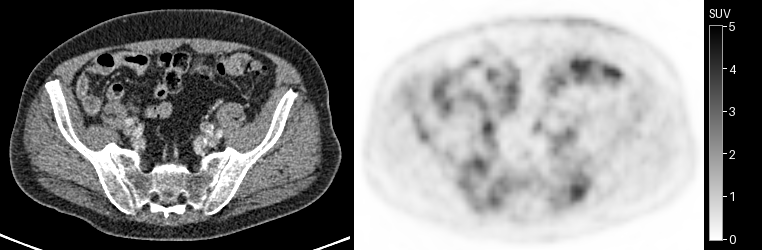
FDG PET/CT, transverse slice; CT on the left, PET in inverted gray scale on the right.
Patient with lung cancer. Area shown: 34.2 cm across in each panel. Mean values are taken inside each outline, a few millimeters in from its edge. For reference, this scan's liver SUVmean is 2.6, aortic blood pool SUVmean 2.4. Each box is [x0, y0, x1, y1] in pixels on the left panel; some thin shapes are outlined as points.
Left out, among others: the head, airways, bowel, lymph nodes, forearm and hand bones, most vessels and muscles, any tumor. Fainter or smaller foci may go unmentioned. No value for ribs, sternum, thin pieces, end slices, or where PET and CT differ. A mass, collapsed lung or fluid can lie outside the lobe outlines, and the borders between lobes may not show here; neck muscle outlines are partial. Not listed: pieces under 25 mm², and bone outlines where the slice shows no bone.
Pelvis.
Anatomy and uptake:
Left iliac artery: [216, 129, 222, 137]
Right iliac artery: [125, 118, 133, 125]
Left iliac vein: [203, 134, 219, 145]
Right iliac vein: [123, 126, 133, 134]
Left deep back muscles: [174, 212, 196, 224]
Right deep back muscles: [139, 209, 161, 224]
Left gluteus maximus: outline 297,181 305,183 298,193 272,204 233,213 246,198; SUVmean about 0.5
Right gluteus maximus: outline 40,175 87,192 112,209 112,216 103,216 52,193 40,184; SUVmean about 0.5
Left gluteus medius: [240, 109, 318, 193]; SUVmean about 0.7
Right gluteus medius: [25, 115, 98, 188]; SUVmean about 0.6
Left gluteus minimus: outline 294,100 299,100 302,104 295,130 289,139 274,148 285,127; SUVmean about 0.8
Right gluteus minimus: outline 43,98 47,98 51,114 68,148 52,137 43,116
Left iliopsoas: [217, 88, 284, 150]; SUVmean about 0.9
Right iliopsoas: [68, 98, 125, 148]; SUVmean about 0.9
Left ilium: outline 290,89 296,96 278,139 245,171 232,197 215,213 205,213 206,203 228,162 228,149 244,154 255,148 270,130 274,115; SUVmean about 1.8
Right ilium: outline 54,80 58,80 76,136 94,151 112,144 108,156 127,189 132,213 125,213 111,202 94,165 63,136 45,87; SUVmean about 1.7
Sacrum: [109, 146, 228, 208] and [151, 203, 184, 217]; SUVmean about 1.8